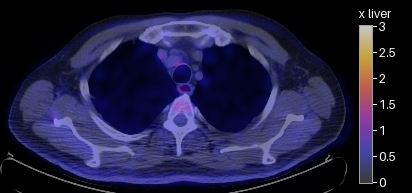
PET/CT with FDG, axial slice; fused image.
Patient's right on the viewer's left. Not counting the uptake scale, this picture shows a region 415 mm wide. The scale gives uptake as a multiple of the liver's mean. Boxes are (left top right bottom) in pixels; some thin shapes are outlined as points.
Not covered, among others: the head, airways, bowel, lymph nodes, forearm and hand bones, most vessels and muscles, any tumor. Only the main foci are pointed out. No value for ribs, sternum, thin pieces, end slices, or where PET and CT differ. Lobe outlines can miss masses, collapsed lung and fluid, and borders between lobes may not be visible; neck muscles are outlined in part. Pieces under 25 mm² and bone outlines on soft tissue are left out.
Chest.
On this slice:
Left lower lobe: (240 115 250 126)
Left upper lobe: (192 45 269 131); mean uptake 0.2 times the liver's
Right upper lobe: (89 41 177 133); mean uptake 0.2 times the liver's
Left deep back muscles: (183 132 207 154); mean uptake 0.4 times the liver's
Right deep back muscles: (148 130 174 153); mean uptake 0.4 times the liver's
Left scapula: outline 289,114 301,115 303,118 290,122 273,142 269,149 274,158 272,162 263,161 263,151 257,146 220,151 235,145 264,143 278,133
Right scapula: outline 65,117 70,118 76,131 90,142 108,147 124,145 133,153 125,150 103,150 99,154 98,164 89,165 87,161 92,156 90,147 67,125 54,123 55,119
Sternum: (160 21 209 37)
Vertebra: outline 182,95 188,98 193,118 199,126 181,138 178,155 176,137 163,124 168,120 172,103
Right ribs: (140 34 153 42) and (99 41 119 61) and (80 80 88 98) and outline 93,115 122,134 131,136 146,132 147,134 130,140 115,138 99,126
Left ribs: (220 32 232 46) and (249 47 268 69) and (260 88 276 121)